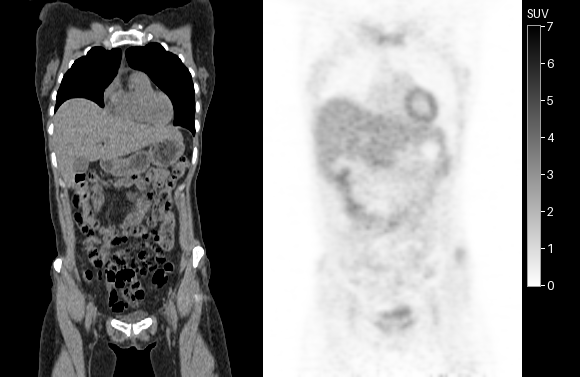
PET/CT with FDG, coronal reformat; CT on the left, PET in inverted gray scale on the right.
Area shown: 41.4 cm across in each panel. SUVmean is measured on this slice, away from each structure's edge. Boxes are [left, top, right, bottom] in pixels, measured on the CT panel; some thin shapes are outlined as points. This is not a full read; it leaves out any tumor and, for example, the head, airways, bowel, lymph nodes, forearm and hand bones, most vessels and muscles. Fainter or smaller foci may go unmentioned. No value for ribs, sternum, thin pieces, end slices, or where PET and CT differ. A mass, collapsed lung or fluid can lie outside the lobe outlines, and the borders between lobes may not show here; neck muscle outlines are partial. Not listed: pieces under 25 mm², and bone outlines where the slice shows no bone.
The plane lies in the front part of the trunk.
On this slice:
- Bladder: [118, 311, 145, 322]; SUV up to 3.0 here
- Gallbladder: [73, 156, 87, 173]; mean SUV 1.1
- Liver: [53, 99, 181, 187]; mean SUV 2.1
- Lower lobe of the left lung: [180, 120, 193, 134]
- Lower lobe of the right lung: [55, 101, 62, 108]
- Middle lobe of the right lung: [57, 68, 112, 106]; mean SUV 0.3
- Upper lobe of the left lung: [125, 43, 193, 125]; mean SUV 0.3
- Upper lobe of the right lung: [73, 47, 120, 78]; mean SUV 0.3
- Stomach with its contents: [102, 133, 183, 175]; mean SUV 1.1
- Heart muscle: outline 152,90 164,92 172,101 174,113 167,123 147,121 147,118 144,117 139,108 144,94; mean SUV 2.4
- Right atrium: [102, 79, 117, 104]; mean SUV 0.9
- Left ventricle: [147, 96, 170, 121]; mean SUV 1.7
- Right ventricle: [113, 73, 152, 121]; mean SUV 1.2
- Left external iliac or femoral artery: [169, 300, 176, 322]
- Right external iliac or femoral artery: [85, 302, 91, 325]
- Left femoral vein: [166, 309, 169, 320]
- Right external iliac or femoral vein: [93, 311, 95, 318]
- Left iliopsoas muscle: [177, 263, 193, 314]; mean SUV 0.7
- Right iliopsoas muscle: [65, 281, 85, 318]; mean SUV 0.6
- Left pubis: [132, 319, 150, 333]; mean SUV 1.9
- Left iliac bone: [193, 246, 203, 265]; mean SUV 1.6
- Right pubis: [111, 319, 129, 335]; mean SUV 1.7
- Right iliac bone: [54, 259, 60, 271]
- Sternum: [110, 30, 141, 46]
- Right ribs: [85, 49, 89, 55] and [69, 62, 72, 67] and [59, 73, 62, 83] and [53, 92, 56, 100] and [50, 107, 53, 113] and [49, 124, 52, 134] and [52, 154, 56, 166]
- Left ribs: [161, 43, 166, 50] and [179, 54, 182, 63] and [189, 69, 193, 76] and [194, 84, 196, 93] and [196, 103, 198, 110] and [194, 120, 198, 130] and [191, 148, 195, 164]